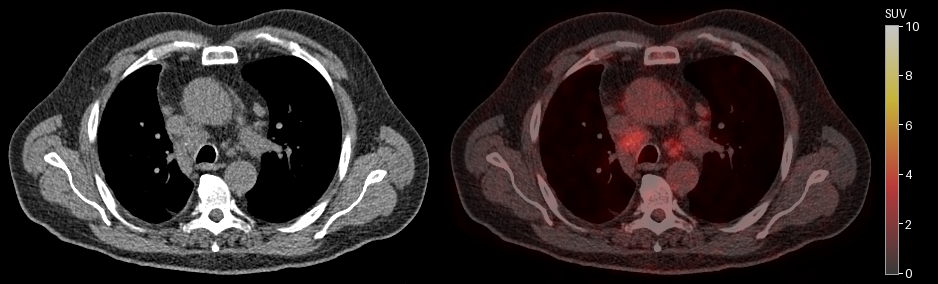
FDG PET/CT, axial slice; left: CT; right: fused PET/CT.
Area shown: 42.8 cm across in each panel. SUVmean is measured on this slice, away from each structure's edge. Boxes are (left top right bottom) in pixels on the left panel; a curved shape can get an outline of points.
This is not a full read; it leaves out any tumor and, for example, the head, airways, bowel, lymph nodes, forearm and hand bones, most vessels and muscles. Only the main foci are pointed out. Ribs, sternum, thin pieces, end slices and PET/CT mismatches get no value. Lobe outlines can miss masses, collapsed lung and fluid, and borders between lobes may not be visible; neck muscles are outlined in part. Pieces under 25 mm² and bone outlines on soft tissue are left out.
Thoracic level.
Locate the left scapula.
Outline 375,170 383,170 385,174 379,181 370,183 359,201 348,211 337,216 322,236 315,237 333,215 348,208 359,197 368,175.
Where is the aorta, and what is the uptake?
At (184 78 232 125) and (224 160 257 193); mean SUV 1.5.
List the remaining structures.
Upper lobe of the left lung: (242 57 340 205); mean SUV 0.5
Left paraspinal muscles: (221 231 257 248); mean SUV 0.7
Upper lobe of the right lung: (99 66 192 222); mean SUV 0.5
Vertebrae (parts of two levels): (184 175 250 233) and (213 241 218 250); mean SUV 1.2
Sternum: (202 46 237 64)
Right scapula: outline 49,153 55,153 65,164 74,187 86,199 103,209 108,224 96,207 74,191 67,173 45,159
Left ribs: (291 44 332 87) and (339 139 349 178) and (232 201 244 216) and outline 322,203 324,206 321,213 297,230 278,229 290,226
Pulmonary artery: (241 127 263 154)
Lower lobe of the left lung: (247 183 307 222); mean SUV 0.5
Right paraspinal muscles: (173 229 210 250); mean SUV 0.8
Right ribs: (123 51 155 79) and (89 105 97 142) and outline 97,177 109,193 117,213 127,223 141,230 126,224 110,210 99,189 and (193 207 198 214)
There is a focus of increased uptake in the chest, right of the midline (SUV up to 3.9 here), at (178 131 201 149). Focal uptake in the chest, left of the midline, at (229 141 238 153): SUV up to 3.2 here.